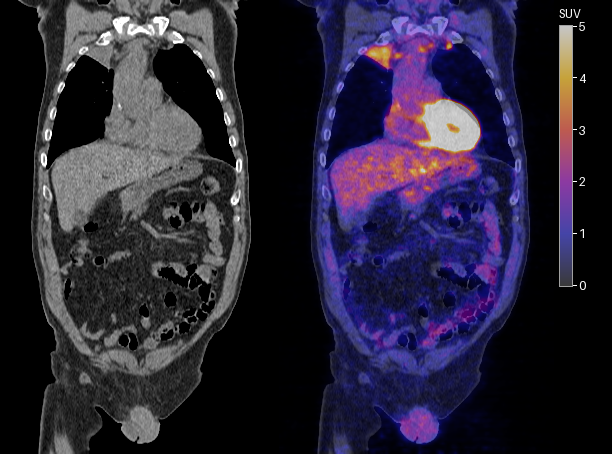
PET/CT with FDG, coronal view; left: CT; right: fused PET/CT.
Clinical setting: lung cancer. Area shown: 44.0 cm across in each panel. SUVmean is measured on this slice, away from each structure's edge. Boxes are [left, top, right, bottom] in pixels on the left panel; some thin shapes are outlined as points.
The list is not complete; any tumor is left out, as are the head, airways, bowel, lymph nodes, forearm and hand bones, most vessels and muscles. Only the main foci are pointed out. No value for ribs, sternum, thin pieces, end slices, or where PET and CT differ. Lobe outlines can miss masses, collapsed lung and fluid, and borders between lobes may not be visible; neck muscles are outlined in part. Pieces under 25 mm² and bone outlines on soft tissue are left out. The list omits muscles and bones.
The plane lies in the front part of the trunk.
Structures:
- Gallbladder: [74, 210, 87, 226]; SUVmean about 0.9, well below the liver
- Liver: [51, 143, 181, 232]; SUVmean about 2.4
- Left lower lobe: [224, 159, 234, 166]
- Right lower lobe: [46, 109, 103, 166]; SUVmean about 0.3, well below the liver
- Right middle lobe: [57, 71, 111, 121]; SUVmean about 0.4, well below the liver
- Left upper lobe: [153, 45, 233, 158]; SUVmean about 0.4, well below the liver
- Right upper lobe: [72, 56, 113, 91]; SUVmean about 0.5, well below the liver
- Pancreas: [131, 199, 146, 218]
- Stomach: outline 181,159 197,161 202,167 202,172 188,181 178,181 169,187 156,188 151,194 131,205 123,205 121,198 123,189 132,186 138,180 166,173 172,168 172,165 176,165; SUVmean about 2.0, below the liver
- Myocardium: outline 167,103 174,103 188,111 201,129 200,142 195,149 188,153 169,151 156,142 149,130 146,118 153,109; over SUV 5, where the scale ends
- Right atrium: [104, 101, 130, 143]; SUVmean about 2.2, similar to the liver
- Left ventricle: [160, 111, 195, 147]; over SUV 5, where the scale ends
- Right ventricle: [126, 120, 167, 151]; SUVmean about 2.9, above the liver
- Aorta: [114, 49, 145, 117]; SUVmean about 1.9, below the liver
- Pulmonary artery: [142, 77, 160, 110]; SUVmean about 1.8, below the liver
A focus of increased uptake lies in the chest, right of the midline, next to the right upper lobe, at [88, 47, 110, 67]; peak SUV 4.7 in this picture. Focal uptake in the chest, left of the midline, next to the left upper lobe, at [167, 43, 171, 48]: peak SUV 4.3 in this picture. A focus of increased uptake lies in the chest, near the midline, next to the aorta, at [142, 47, 144, 50]; peak SUV 4.0 in this picture.